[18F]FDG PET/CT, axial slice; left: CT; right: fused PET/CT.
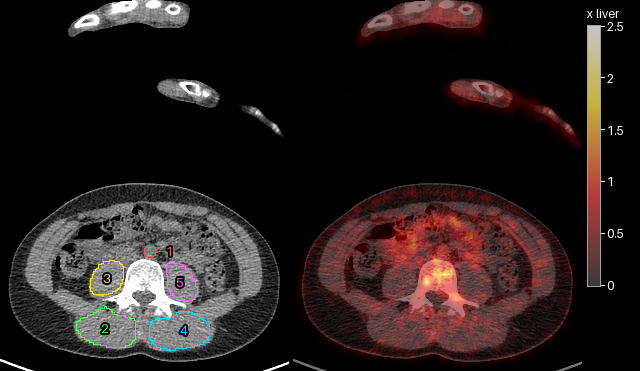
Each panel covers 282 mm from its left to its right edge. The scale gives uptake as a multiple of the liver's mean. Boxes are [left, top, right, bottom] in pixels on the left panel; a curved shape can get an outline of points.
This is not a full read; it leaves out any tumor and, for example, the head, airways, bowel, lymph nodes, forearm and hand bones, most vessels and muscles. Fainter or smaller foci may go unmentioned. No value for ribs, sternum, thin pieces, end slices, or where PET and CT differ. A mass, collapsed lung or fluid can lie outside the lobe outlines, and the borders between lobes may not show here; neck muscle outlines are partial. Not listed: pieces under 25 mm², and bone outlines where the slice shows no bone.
The slice passes through the abdomen.
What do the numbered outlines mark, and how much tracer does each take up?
1: aorta
2: right deep back muscles, mean uptake 0.3 times the liver's
3: right psoas, mean uptake 0.3 times the liver's
4: left deep back muscles, mean uptake 0.3 times the liver's
5: left psoas, mean uptake 0.3 times the liver's
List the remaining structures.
Vertebrae (parts of two levels): outline 138,260 159,264 163,293 185,307 169,303 169,316 162,308 150,303 156,295 149,290 133,291 131,297 137,303 129,303 120,310 119,303 107,300 124,290 127,269 and [155, 309, 162, 314]; mean uptake 1.1 times the liver's